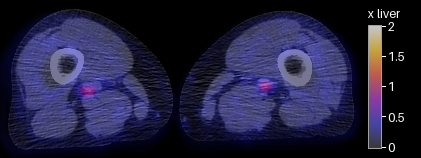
PET/CT with FDG, axial view; PET fused with CT.
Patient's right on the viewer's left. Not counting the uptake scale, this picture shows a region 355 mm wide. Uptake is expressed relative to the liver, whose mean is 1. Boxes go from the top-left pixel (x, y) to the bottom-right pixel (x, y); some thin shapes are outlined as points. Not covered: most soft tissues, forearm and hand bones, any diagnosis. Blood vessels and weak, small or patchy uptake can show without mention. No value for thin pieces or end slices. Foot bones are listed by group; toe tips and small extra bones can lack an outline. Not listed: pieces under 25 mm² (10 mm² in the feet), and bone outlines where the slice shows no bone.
The slice passes through the thighs.
| Structure | Location | Uptake |
|---|---|---|
| left femur | (277, 49) to (312, 86) | mean uptake 0.1 times the liver's |
| right femur | (50, 48) to (83, 84) | mean uptake 0.2 times the liver's |